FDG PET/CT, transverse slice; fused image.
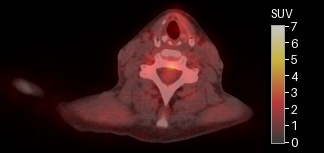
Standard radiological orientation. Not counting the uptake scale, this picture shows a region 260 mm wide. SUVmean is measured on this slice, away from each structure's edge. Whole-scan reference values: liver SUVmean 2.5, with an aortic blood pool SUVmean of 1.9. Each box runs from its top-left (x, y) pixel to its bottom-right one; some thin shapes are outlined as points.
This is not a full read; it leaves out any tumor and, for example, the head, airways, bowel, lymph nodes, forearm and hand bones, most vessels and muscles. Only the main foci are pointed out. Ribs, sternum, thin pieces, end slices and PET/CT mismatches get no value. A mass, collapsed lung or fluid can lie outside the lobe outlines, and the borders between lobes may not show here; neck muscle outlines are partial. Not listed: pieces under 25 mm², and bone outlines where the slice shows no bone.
The slice passes through the middle of the neck.
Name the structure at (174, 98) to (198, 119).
Left paraspinal muscles (part), mean SUV 1.0.
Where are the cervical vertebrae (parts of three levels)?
At (162, 49) to (181, 56) and outline (155, 55) (168, 63) (176, 63) (185, 57) (185, 67) (198, 69) (196, 80) (175, 88) (167, 105) (155, 81) (140, 76) (142, 64) (153, 66) and (159, 118) to (167, 125).
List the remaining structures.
Right paraspinal muscles (part): (134, 94) to (154, 116); mean SUV 1.0